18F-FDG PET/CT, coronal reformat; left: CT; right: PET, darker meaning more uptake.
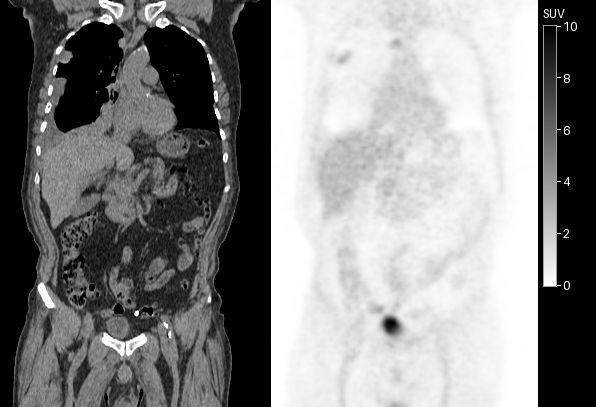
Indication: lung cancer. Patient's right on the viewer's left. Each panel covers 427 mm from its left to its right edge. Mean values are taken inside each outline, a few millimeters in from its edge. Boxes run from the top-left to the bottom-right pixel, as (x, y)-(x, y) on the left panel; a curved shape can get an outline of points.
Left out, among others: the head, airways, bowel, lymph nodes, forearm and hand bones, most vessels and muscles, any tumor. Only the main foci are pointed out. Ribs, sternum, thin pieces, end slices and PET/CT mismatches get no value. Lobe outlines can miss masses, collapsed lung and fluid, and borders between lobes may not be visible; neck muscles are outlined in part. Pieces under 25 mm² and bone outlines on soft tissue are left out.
The plane lies in the middle of the trunk.
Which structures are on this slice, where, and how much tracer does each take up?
[{"structure": "urinary bladder", "location": "(106, 317)-(128, 338)", "uptake": "peak above SUV 10, the top of the scale"}, {"structure": "gallbladder", "location": "(70, 195)-(94, 217)", "uptake": "SUVmean 1.2, below the liver"}, {"structure": "liver", "location": "(41, 128)-(133, 228)", "uptake": "SUVmean 2.3"}, {"structure": "left lower lobe", "location": "(175, 84)-(219, 136)", "uptake": "SUVmean 0.2, well below the liver"}, {"structure": "right lower lobe", "location": "(54, 69)-(116, 130)", "uptake": "SUVmean 0.5, well below the liver"}, {"structure": "left upper lobe", "location": "(144, 26)-(210, 115)", "uptake": "SUVmean 0.5, well below the liver"}, {"structure": "right upper lobe", "location": "(56, 23)-(122, 85) and (88, 84)-(96, 89)", "uptake": "SUVmean 0.6, well below the liver"}, {"structure": "pancreas", "location": "(112, 178)-(133, 215) and (148, 158)-(163, 181) and (136, 165)-(139, 168)", "uptake": "SUVmean 1.6, below the liver"}, {"structure": "stomach", "location": "(156, 133)-(190, 157)", "uptake": "SUVmean 1.2, below the liver"}, {"structure": "myocardium", "location": "outline (151, 96) (163, 96) (174, 105) (176, 121) (173, 127) (165, 134) (157, 134) (156, 136) (147, 134) (139, 125) (139, 114) (144, 125) (151, 129) (163, 128) (170, 119) (166, 103) (155, 100)", "uptake": "SUVmean 1.6, below the liver"}, {"structure": "right atrium", "location": "(112, 94)-(138, 130)", "uptake": "SUVmean 1.8, below the liver"}, {"structure": "left ventricle", "location": "(140, 98)-(169, 128)", "uptake": "SUVmean 1.8, below the liver"}, {"structure": "aorta", "location": "(123, 49)-(148, 102)", "uptake": "SUVmean 1.8, below the liver"}, {"structure": "left external iliac or femoral artery", "location": "outline (161, 315) (165, 315) (172, 326) (177, 357) (171, 355) (168, 330) (161, 320)"}, {"structure": "right external iliac or femoral artery", "location": "(82, 313)-(90, 323)"}, {"structure": "left external iliac or femoral vein", "location": "(157, 323)-(168, 352)", "uptake": "SUVmean 1.4, below the liver"}, {"structure": "right external iliac or femoral vein", "location": "(79, 319)-(92, 353)"}, {"structure": "inferior vena cava", "location": "(114, 128)-(130, 140)", "uptake": "SUVmean 2.0, similar to the liver"}, {"structure": "portal and splenic vein", "location": "(133, 169)-(148, 188) and (108, 180)-(122, 188) and (96, 171)-(104, 175) and (108, 161)-(113, 166)"}, {"structure": "pulmonary artery", "location": "(141, 68)-(157, 85)", "uptake": "SUVmean 1.6, below the liver"}, {"structure": "left iliopsoas", "location": "(175, 302)-(197, 344)", "uptake": "SUVmean 0.9"}, {"structure": "right iliopsoas", "location": "(53, 298)-(81, 350)", "uptake": "SUVmean 1.0"}, {"structure": "left pubic bone", "location": "(126, 334)-(146, 355)", "uptake": "SUVmean 1.6"}, {"structure": "right pubic bone", "location": "(102, 334)-(123, 353)", "uptake": "SUVmean 1.6"}, {"structure": "right ilium", "location": "(37, 283)-(52, 307)", "uptake": "SUVmean 1.1"}, {"structure": "left clavicle", "location": "(145, 2)-(165, 22)", "uptake": "SUVmean 1.2"}, {"structure": "right clavicle", "location": "(99, 0)-(122, 18)", "uptake": "SUVmean 1.1"}, {"structure": "right ribs", "location": "(98, 15)-(111, 23) and (82, 21)-(89, 25) and (67, 32)-(73, 38) and (56, 47)-(61, 53) and (53, 66)-(56, 74) and (48, 86)-(52, 95) and (45, 103)-(50, 113) and (40, 122)-(45, 132) and (37, 146)-(39, 155) and (35, 174)-(38, 183)"}, {"structure": "left ribs", "location": "(158, 19)-(170, 27) and (180, 28)-(188, 33) and (197, 39)-(204, 46) and (207, 54)-(210, 63) and (211, 73)-(214, 82) and (213, 92)-(216, 102) and (214, 109)-(219, 119) and (220, 129)-(224, 140) and (222, 152)-(226, 160) and (225, 186)-(228, 190)"}]